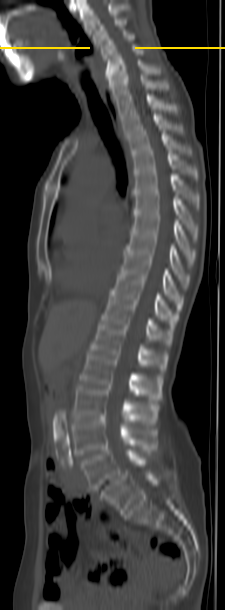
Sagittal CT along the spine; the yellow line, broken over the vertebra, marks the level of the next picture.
Level: C4.
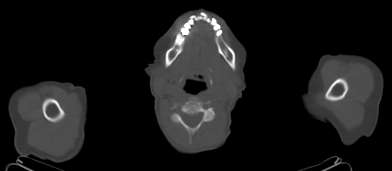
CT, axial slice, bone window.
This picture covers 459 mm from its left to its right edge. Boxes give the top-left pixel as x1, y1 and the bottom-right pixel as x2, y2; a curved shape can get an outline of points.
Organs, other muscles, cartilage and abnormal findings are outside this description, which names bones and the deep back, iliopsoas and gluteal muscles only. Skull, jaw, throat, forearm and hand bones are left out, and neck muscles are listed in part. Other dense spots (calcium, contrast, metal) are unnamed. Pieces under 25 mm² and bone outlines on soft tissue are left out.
On this slice:
C4 vertebra: x1=182 y1=100 x2=214 y2=121
Part of C5: x1=171 y1=113 x2=201 y2=143
Left humerus: x1=325 y1=77 x2=348 y2=101
Right humerus: x1=42 y1=98 x2=63 y2=122